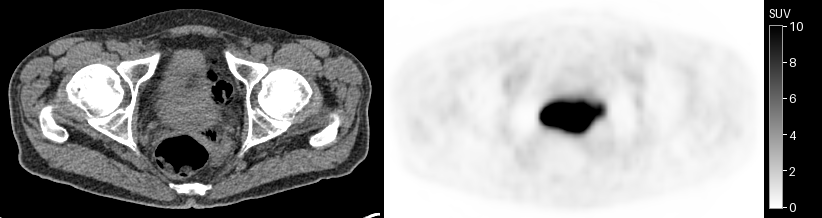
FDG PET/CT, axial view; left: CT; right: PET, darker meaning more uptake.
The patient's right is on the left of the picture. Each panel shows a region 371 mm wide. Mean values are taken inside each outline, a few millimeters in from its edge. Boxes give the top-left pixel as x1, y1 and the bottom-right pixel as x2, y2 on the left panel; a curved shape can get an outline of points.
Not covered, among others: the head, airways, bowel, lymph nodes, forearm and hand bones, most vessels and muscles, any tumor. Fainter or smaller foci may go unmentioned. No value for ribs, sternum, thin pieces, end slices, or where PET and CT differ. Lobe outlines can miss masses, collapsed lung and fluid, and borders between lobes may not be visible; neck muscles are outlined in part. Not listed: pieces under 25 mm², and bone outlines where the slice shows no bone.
The slice passes through the pelvis.
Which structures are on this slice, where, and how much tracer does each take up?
[{"structure": "bladder", "location": "x1=162 y1=49 x2=206 y2=87", "uptake": "SUV up to 2.1 here"}, {"structure": "left femoral artery", "location": "x1=264 y1=44 x2=272 y2=54"}, {"structure": "right femoral artery", "location": "x1=107 y1=41 x2=117 y2=49"}, {"structure": "left femoral vein", "location": "x1=251 y1=44 x2=264 y2=58"}, {"structure": "right femoral vein", "location": "x1=118 y1=42 x2=129 y2=54"}, {"structure": "left gluteus maximus", "location": "outline 339,146 346,147 344,157 324,168 270,178 229,194 216,191 225,178 264,159 296,150 327,150", "uptake": "mean SUV 0.6"}, {"structure": "right gluteus maximus", "location": "outline 39,141 90,150 152,176 166,187 166,197 151,197 83,172 53,165 39,152 36,145", "uptake": "mean SUV 0.6"}, {"structure": "right gluteus medius", "location": "x1=24 y1=98 x2=38 y2=123"}, {"structure": "left iliopsoas muscle", "location": "x1=275 y1=44 x2=312 y2=66", "uptake": "mean SUV 0.7"}, {"structure": "right iliopsoas muscle", "location": "x1=67 y1=42 x2=107 y2=58", "uptake": "mean SUV 0.7"}, {"structure": "left pelvic bone around the acetabulum", "location": "outline 225,52 267,67 252,91 256,99 260,96 268,112 289,122 284,131 244,151 242,146 248,135 247,90 231,72", "uptake": "mean SUV 1.2"}, {"structure": "right pelvic bone around the acetabulum", "location": "outline 156,53 160,53 157,65 138,86 130,115 133,149 94,128 88,121 112,109 121,94 121,87 124,92 127,89 127,82 118,71 121,62 149,58", "uptake": "mean SUV 1.3"}, {"structure": "coccyx or lowest sacrum", "location": "x1=177 y1=184 x2=205 y2=194"}, {"structure": "left femur", "location": "x1=258 y1=69 x2=312 y2=120 and x1=311 y1=113 x2=339 y2=147", "uptake": "mean SUV 0.5"}, {"structure": "right femur", "location": "x1=65 y1=64 x2=123 y2=117 and x1=38 y1=105 x2=66 y2=142", "uptake": "mean SUV 0.5"}]
There is also increased uptake at x1=154 y1=95 x2=222 y2=136 (peak above the display maximum of SUV 10).